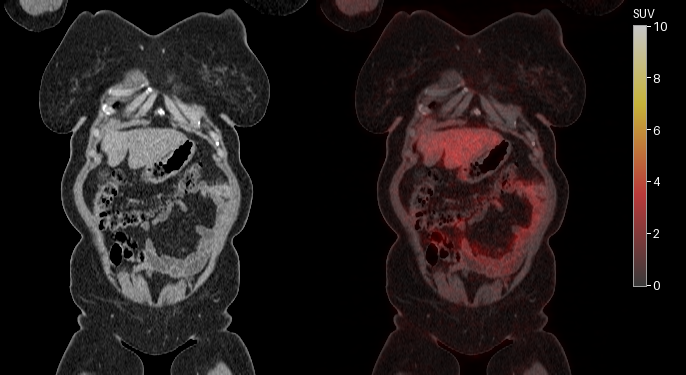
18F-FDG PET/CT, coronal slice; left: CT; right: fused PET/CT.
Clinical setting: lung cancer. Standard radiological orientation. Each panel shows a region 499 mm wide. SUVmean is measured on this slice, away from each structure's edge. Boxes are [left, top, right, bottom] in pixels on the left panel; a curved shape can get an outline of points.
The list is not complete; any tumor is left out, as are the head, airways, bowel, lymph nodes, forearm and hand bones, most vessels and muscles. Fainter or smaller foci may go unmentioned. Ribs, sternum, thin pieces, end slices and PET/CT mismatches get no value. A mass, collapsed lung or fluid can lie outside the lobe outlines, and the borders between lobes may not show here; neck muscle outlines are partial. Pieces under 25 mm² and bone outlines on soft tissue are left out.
The plane lies in the front part of the trunk.
On this slice:
- Liver: [101, 120, 186, 170]; SUVmean 2.4
- Stomach: [141, 139, 194, 183]; SUVmean 0.7
- Right rib: [103, 105, 105, 110]